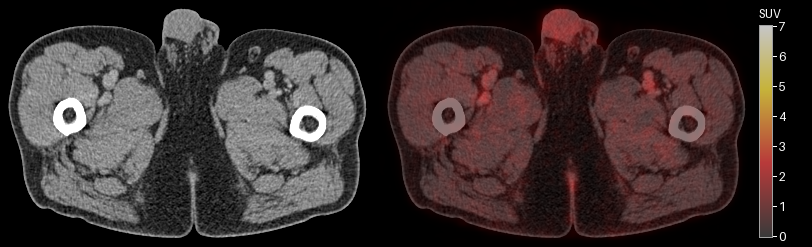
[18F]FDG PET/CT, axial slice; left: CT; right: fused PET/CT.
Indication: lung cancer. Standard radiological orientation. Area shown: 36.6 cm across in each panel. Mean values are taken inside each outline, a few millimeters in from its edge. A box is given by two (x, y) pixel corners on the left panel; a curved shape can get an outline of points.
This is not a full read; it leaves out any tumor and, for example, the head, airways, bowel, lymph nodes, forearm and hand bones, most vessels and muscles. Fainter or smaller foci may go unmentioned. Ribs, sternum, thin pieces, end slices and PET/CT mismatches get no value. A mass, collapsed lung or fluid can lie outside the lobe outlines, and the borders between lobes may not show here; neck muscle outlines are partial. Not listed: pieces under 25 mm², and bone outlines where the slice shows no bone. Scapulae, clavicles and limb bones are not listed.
Level of the upper thighs, below the pelvic bones.
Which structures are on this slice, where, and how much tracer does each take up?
Left gluteus maximus (251, 162)-(338, 218): SUVmean 0.6. Right gluteus maximus, (46, 162)-(130, 218), SUVmean 0.6.